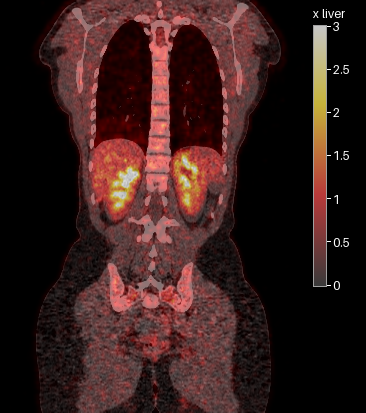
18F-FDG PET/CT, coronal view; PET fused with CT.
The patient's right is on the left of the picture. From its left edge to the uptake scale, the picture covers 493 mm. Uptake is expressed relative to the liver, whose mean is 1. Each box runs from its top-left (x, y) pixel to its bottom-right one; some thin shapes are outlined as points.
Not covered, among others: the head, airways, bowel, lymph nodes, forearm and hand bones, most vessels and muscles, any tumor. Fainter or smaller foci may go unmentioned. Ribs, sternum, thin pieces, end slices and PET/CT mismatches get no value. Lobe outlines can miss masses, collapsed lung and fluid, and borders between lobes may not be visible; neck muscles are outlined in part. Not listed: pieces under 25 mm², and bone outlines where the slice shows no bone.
The plane lies in the back part of the trunk.
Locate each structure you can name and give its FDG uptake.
| Structure | Location | Uptake |
|---|---|---|
| left kidney | (174, 154) to (206, 223) | - |
| right kidney | (103, 173) to (139, 220) | - |
| liver | (91, 141) to (141, 201) | here 1.2 times the whole liver's mean |
| left lower lobe | (170, 57) to (222, 154) | mean uptake 0.3 times the liver's |
| right lower lobe | (93, 60) to (150, 153) | mean uptake 0.4 times the liver's |
| left upper lobe | (172, 26) to (215, 63) | mean uptake 0.2 times the liver's |
| right upper lobe | (98, 22) to (149, 78) | mean uptake 0.3 times the liver's |
| spleen | (189, 148) to (221, 194) | mean uptake 0.8 times the liver's |
| left deep back muscles | (158, 237) to (193, 280) and (164, 0) to (177, 20) | mean uptake 0.3 times the liver's |
| right deep back muscles | (111, 236) to (147, 280) and (141, 0) to (156, 21) | mean uptake 0.3 times the liver's |
| left gluteus maximus | (170, 284) to (233, 412) | mean uptake 0.3 times the liver's |
| right gluteus maximus | (78, 283) to (138, 412) | mean uptake 0.3 times the liver's |
| left gluteus medius | (192, 267) to (206, 296) | mean uptake 0.3 times the liver's |
| right gluteus medius | (100, 268) to (108, 296) | - |
| left psoas | (169, 186) to (177, 216) | - |
| right psoas | outline (142, 183) (144, 186) (141, 195) (141, 203) (135, 213) (133, 213) (131, 209) (133, 208) (139, 187) | - |
| left ilium | (177, 262) to (191, 311) | mean uptake 0.9 times the liver's |
| right ilium | (107, 264) to (123, 311) | mean uptake 0.9 times the liver's |
| sacrum | (121, 275) to (179, 309) | mean uptake 1.0 times the liver's |
| left scapula | outline (238, 3) (246, 4) (246, 8) (231, 29) (234, 55) (239, 63) (241, 73) (239, 94) (236, 91) (236, 69) (230, 31) (226, 25) (213, 20) (215, 18) (221, 22) (229, 21) (236, 11) | mean uptake 0.5 times the liver's |
| right scapula | outline (75, 7) (80, 10) (83, 20) (91, 25) (104, 18) (99, 24) (93, 25) (85, 37) (80, 91) (78, 91) (76, 84) (76, 66) (82, 55) (85, 31) (73, 14) (72, 10) | mean uptake 0.5 times the liver's |
| vertebrae (parts of 17 levels) | (157, 1) to (160, 5) and (158, 10) to (162, 18) and outline (143, 15) (146, 15) (150, 22) (163, 21) (170, 23) (169, 28) (164, 27) (160, 24) (152, 27) (148, 22) (143, 21) and (172, 16) to (179, 24) and (152, 28) to (156, 44) and (164, 28) to (169, 43) and (152, 45) to (167, 59) and (152, 62) to (168, 74) and (152, 75) to (168, 88) and (152, 89) to (168, 103) and (150, 105) to (168, 119) and (148, 122) to (169, 135) and (147, 138) to (169, 153) and (145, 155) to (169, 172) and (147, 174) to (166, 191) and (145, 196) to (149, 204) and (161, 196) to (165, 205) and outline (145, 215) (147, 215) (154, 228) (163, 217) (167, 220) (174, 220) (177, 223) (177, 225) (166, 226) (163, 230) (165, 242) (159, 241) (155, 229) (149, 239) (146, 242) (143, 241) (144, 224) (128, 222) (131, 217) (134, 220) (139, 220) and (136, 236) to (140, 241) and (166, 236) to (170, 242) and (148, 245) to (157, 255) and (147, 262) to (154, 270) | mean uptake 1.0 times the liver's |
| right ribs | (134, 15) to (141, 21) and (144, 28) to (149, 34) and (149, 42) to (151, 50) and (100, 45) to (105, 56) and (94, 69) to (97, 78) and (92, 83) to (96, 93) and (90, 100) to (95, 107) and (90, 113) to (95, 119) and (91, 124) to (95, 134) and (89, 139) to (93, 148) and (88, 163) to (91, 172) and (91, 193) to (93, 204) | - |
| left ribs | (180, 18) to (188, 24) and (170, 31) to (176, 36) and (167, 42) to (171, 50) and (213, 47) to (218, 59) and (220, 70) to (224, 81) and (222, 88) to (226, 99) and (223, 104) to (226, 112) and (223, 116) to (226, 125) and (222, 129) to (226, 135) and (223, 142) to (226, 151) and (223, 164) to (226, 173) and (219, 195) to (222, 203) | - |
Increased uptake in or close to the left kidney lies at (179, 174) to (190, 188), (181, 155) to (196, 173) and (183, 193) to (188, 204); highest among them: peak above 3 times the liver's mean, the top of the scale. Increased uptake in or close to the right kidney lies at (111, 167) to (138, 207); peak above 3 times the liver's mean, the top of the scale.